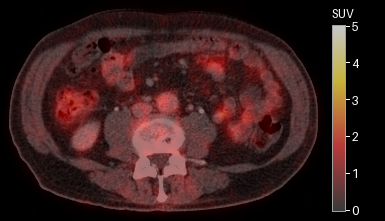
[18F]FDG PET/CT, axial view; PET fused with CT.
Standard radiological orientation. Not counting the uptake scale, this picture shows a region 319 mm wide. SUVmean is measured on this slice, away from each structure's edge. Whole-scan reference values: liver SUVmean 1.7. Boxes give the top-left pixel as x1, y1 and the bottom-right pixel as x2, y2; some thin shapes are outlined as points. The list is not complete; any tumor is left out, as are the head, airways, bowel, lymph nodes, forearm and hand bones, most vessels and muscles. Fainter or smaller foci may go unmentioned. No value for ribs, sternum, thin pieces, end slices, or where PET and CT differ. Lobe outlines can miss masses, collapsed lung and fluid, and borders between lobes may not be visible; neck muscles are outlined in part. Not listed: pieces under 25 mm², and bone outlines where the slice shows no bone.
The slice passes through the abdomen.
Structures:
Right kidney: x1=71 y1=121 x2=98 y2=149
Aorta: x1=156 y1=92 x2=177 y2=112; mean SUV 1.4, below the liver
IVC: x1=133 y1=102 x2=152 y2=117
Left paraspinal muscles: x1=168 y1=168 x2=223 y2=201; mean SUV 0.7
Right paraspinal muscles: x1=94 y1=172 x2=155 y2=201; mean SUV 0.7
Left psoas muscle: x1=184 y1=113 x2=213 y2=155; mean SUV 0.5
Right psoas muscle: x1=105 y1=110 x2=132 y2=158; mean SUV 0.5
Vertebrae (parts of two levels): x1=133 y1=119 x2=186 y2=178 and x1=190 y1=159 x2=204 y2=164 and x1=164 y1=165 x2=180 y2=175 and x1=141 y1=167 x2=155 y2=175 and x1=158 y1=176 x2=166 y2=200